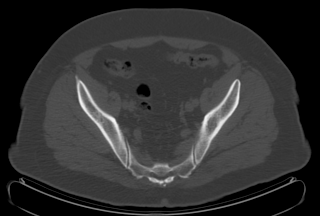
CT, axial slice, bone window.
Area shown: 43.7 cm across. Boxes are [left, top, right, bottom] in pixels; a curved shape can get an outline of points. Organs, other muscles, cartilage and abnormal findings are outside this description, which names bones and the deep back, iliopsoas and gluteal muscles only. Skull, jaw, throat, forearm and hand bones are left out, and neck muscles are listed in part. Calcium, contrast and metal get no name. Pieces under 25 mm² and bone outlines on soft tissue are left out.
The slice passes through the pelvis.
| Structure | Location |
|---|---|
| left ilium | outline 236,79 240,82 238,103 211,140 201,160 196,164 194,148 204,117 222,101 |
| right ilium | outline 76,76 84,84 95,103 114,118 127,150 125,163 120,161 99,128 81,107 76,88 |
| sacrum | outline 127,145 134,159 145,167 152,167 155,164 167,164 173,167 183,162 191,152 195,166 187,177 176,174 164,186 151,181 146,176 137,178 128,168 |
| left gluteus maximus | [192, 138, 270, 184] |
| right gluteus maximus | [48, 138, 131, 184] |
| left gluteus medius | [220, 78, 273, 146] |
| right gluteus medius | outline 57,83 62,85 65,104 74,120 95,140 104,144 104,148 95,149 54,137 48,133 45,126 47,104 51,89 |
| left gluteus minimus | outline 248,77 254,78 249,105 240,119 229,127 227,122 240,103 242,83 |
| right gluteus minimus | outline 66,77 71,78 75,98 96,127 98,135 90,132 68,105 64,95 |
| left iliopsoas | [199, 66, 239, 110] |
| right iliopsoas | [79, 72, 119, 114] |